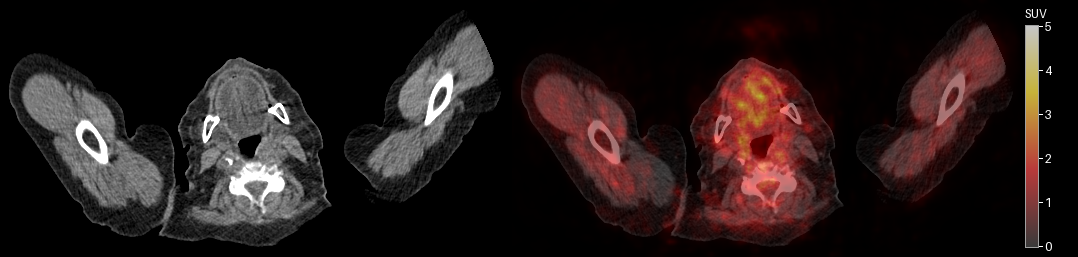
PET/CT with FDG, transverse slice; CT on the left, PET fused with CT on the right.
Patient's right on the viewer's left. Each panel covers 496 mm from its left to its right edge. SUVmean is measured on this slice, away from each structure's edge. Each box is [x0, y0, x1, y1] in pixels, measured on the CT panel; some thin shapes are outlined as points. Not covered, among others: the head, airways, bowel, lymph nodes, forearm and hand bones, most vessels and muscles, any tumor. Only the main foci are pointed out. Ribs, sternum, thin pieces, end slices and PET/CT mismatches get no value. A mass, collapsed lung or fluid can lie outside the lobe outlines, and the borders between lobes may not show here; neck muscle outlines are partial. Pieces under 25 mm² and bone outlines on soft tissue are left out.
Level of the middle cervical spine.
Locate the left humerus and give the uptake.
At [424, 72, 452, 125]; mean SUV 0.7.
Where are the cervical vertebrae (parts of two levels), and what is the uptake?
At [247, 163, 260, 168] and outline 264,166 275,166 275,170 281,172 283,187 269,191 263,197 261,204 265,211 262,211 259,203 268,180 246,180 243,183 243,188 257,201 254,204 245,194 232,193 229,186 230,177 240,178 242,169 252,174; mean SUV 1.6.
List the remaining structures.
Right humerus: [75, 119, 108, 164]; mean SUV 0.9
Left paraspinal muscles (part): [266, 196, 280, 212]
Right paraspinal muscles (part): [229, 204, 242, 212]